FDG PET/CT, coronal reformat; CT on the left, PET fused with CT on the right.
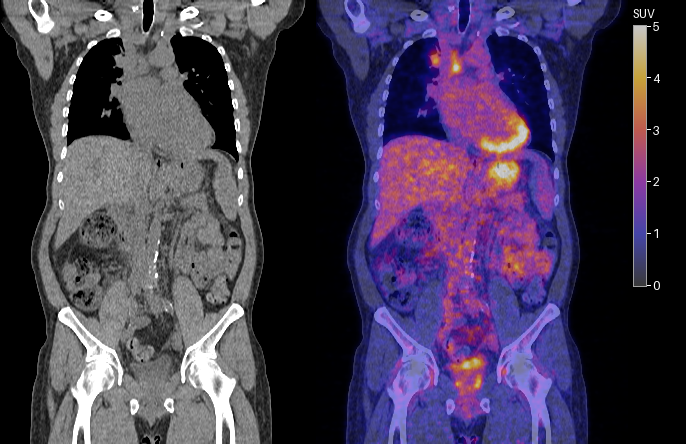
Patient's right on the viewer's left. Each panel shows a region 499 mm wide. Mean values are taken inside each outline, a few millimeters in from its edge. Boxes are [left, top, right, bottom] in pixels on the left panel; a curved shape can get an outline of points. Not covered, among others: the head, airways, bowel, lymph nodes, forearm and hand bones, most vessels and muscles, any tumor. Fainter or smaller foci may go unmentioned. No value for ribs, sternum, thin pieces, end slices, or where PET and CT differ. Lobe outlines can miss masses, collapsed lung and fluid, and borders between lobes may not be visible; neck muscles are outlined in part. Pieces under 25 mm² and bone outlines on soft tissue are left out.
The plane lies in the middle of the trunk.
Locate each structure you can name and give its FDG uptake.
The urinary bladder is at [130, 358, 169, 374], peak over SUV 5, where the scale ends. Liver, [54, 137, 151, 246], SUVmean about 2.5. Left lower lobe, [212, 135, 237, 158], SUVmean about 0.4. Right lower lobe, [66, 124, 128, 143], SUVmean about 0.6. Right middle lobe, [68, 90, 121, 130], SUVmean about 0.7. Left upper lobe, [171, 34, 234, 136], SUVmean about 0.6. The right upper lobe is at [73, 39, 121, 95], SUVmean about 0.6. Pancreas [182, 195, 206, 209]: SUVmean about 2.3. Spleen, [200, 150, 236, 220], SUVmean about 1.6. Stomach [166, 159, 203, 192]: SUVmean about 4.0. Left thyroid lobe: [154, 0, 162, 21]. Right thyroid lobe at [136, 0, 141, 21]. Myocardium outline 185,107 195,107 197,111 201,112 211,129 212,138 208,145 199,151 174,153 166,149 163,144 189,148 204,140 204,127 191,115 183,113: SUVmean about 4.1. Left atrium, [129, 92, 178, 141], SUVmean about 2.2. Right atrium: [133, 131, 146, 140]. Left ventricle [166, 112, 203, 147]: SUVmean about 2.9. The aorta is at [146, 204, 160, 271] and [151, 49, 174, 65] and [157, 187, 160, 194], SUVmean about 2.1. The left iliac artery is at [161, 296, 172, 314] and [174, 324, 180, 338], SUVmean about 2.0. Right iliac artery: [126, 303, 134, 332]. The left iliac vein is at [143, 289, 161, 314] and [171, 337, 181, 349], SUVmean about 2.0. Right iliac vein [129, 279, 140, 306] and [120, 330, 126, 342]: SUVmean about 2.5. Inferior vena cava, [127, 182, 146, 269] and [132, 135, 152, 160], SUVmean about 2.3. Pulmonary artery, [129, 77, 156, 89] and [161, 67, 177, 81], SUVmean about 2.0. Left gluteus medius, [230, 320, 250, 366], SUVmean about 0.8. Right gluteus medius, [49, 332, 67, 377], SUVmean about 0.7. The left gluteus minimus is at [218, 324, 234, 368], SUVmean about 1.0. Right gluteus minimus [63, 326, 81, 366]: SUVmean about 0.7. Left iliopsoas, [173, 277, 227, 344], SUVmean about 0.8. Right iliopsoas [75, 281, 126, 347]: SUVmean about 0.8. The left ilium and acetabulum are at outline 232,303 237,303 243,312 241,316 229,322 215,341 213,345 213,351 215,352 213,361 207,361 206,359 197,361 190,368 185,369 184,381 181,381 181,365 186,348 199,341 205,333 209,332 225,316, SUVmean about 1.2. Left inferior pubic (ischiopubic) ramus [164, 397, 172, 411]: SUVmean about 1.2. The right ilium and acetabulum are at outline 63,307 69,307 76,319 79,320 79,323 88,332 103,345 114,350 121,367 119,385 115,373 113,372 112,374 107,366 104,364 89,364 86,361 87,348 77,336 77,333 58,317, SUVmean about 1.2. The right inferior pubic (ischiopubic) ramus is at [130, 399, 138, 413]. Left clavicle, [180, 6, 197, 20], SUVmean about 0.7. The right clavicle is at [94, 9, 110, 21], SUVmean about 0.5. The left femur is at [188, 358, 234, 443], SUVmean about 1.0. Right femur, [72, 362, 114, 443], SUVmean about 1.0. Left humerus: [251, 0, 264, 5]. Right humerus [28, 0, 53, 33]: SUVmean about 1.0. The right ribs are at [106, 30, 119, 36] and [87, 41, 95, 48] and [77, 58, 81, 65] and [69, 75, 74, 83] and [66, 90, 71, 100] and [63, 109, 67, 117] and [62, 126, 67, 136] and [61, 146, 65, 158] and [57, 172, 61, 181] and [59, 200, 62, 207]. Left ribs: [180, 28, 191, 35] and [202, 36, 210, 42] and [218, 47, 223, 55] and [224, 64, 229, 70] and [228, 81, 232, 89] and [232, 99, 236, 108] and [235, 120, 238, 130] and [236, 141, 240, 151] and [238, 167, 242, 177] and [238, 195, 242, 205].
On PET there is increased uptake at [146, 358, 163, 368], in or next to the urinary bladder (peak over SUV 5, where the scale ends).
A focus of increased uptake lies in the chest, right of the midline, at [135, 56, 143, 72]; peak over SUV 5, where the scale ends. Focal uptake in the chest, right of the midline, next to the right upper lobe, at [117, 58, 121, 63]: peak SUV 3.9 in this picture.
Further areas of uptake in the abdomen or pelvis: [159, 380, 163, 387]; peak SUV 4.5 in this picture.